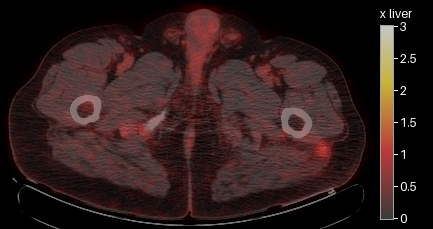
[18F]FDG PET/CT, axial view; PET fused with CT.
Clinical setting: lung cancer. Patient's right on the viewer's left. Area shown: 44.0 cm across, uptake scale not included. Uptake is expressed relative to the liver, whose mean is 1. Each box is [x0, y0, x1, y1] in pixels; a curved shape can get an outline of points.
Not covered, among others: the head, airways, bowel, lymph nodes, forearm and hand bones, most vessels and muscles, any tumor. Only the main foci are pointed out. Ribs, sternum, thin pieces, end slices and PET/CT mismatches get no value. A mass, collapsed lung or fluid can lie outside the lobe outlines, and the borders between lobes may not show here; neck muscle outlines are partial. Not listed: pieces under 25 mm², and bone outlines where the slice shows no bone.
Pelvis.
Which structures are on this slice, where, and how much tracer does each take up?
Structures:
Left gluteus maximus: [215, 147, 320, 199]; about 0.2 x liver
Right gluteus maximus: [53, 135, 166, 192]; about 0.2 x liver
Right ischium: [147, 112, 164, 129]
Left femur: [281, 107, 311, 138]; about 0.2 x liver
Right femur: [70, 94, 100, 124]; about 0.3 x liver